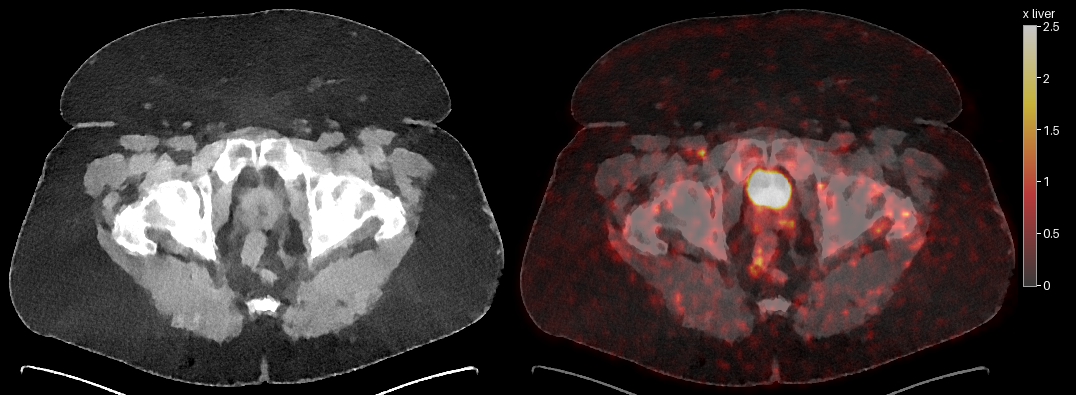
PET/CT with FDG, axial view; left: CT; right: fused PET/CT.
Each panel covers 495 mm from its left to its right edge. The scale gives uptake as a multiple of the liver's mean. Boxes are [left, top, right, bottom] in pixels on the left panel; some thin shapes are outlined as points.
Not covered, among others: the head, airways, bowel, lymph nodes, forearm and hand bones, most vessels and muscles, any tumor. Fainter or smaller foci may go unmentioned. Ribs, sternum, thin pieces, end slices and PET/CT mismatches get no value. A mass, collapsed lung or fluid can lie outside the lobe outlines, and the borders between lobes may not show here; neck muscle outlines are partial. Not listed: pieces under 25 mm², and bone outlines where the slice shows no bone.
The slice passes through the pelvis.
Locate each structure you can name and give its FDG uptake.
Left femoral artery: [332, 132, 343, 145]. Right femoral artery: [170, 138, 182, 149]. The left femoral vein is at [318, 135, 331, 149]. Right femoral vein: [183, 138, 195, 151]. Left gluteus maximus [287, 243, 403, 334]: mean uptake 0.2 times the liver's. The right gluteus maximus is at [122, 258, 237, 337], mean uptake 0.2 times the liver's. Left iliopsoas, [340, 152, 375, 182], mean uptake 0.1 times the liver's. Right iliopsoas, [146, 156, 175, 180], mean uptake 0.2 times the liver's. The left hip bone is at outline 264,139 286,139 303,165 327,174 329,181 315,194 316,207 336,222 355,225 341,241 313,259 310,259 313,225 305,172 299,173 295,182 290,182 275,168 262,164 259,161 260,142, mean uptake 0.4 times the liver's. The right hip bone around the acetabulum is at [171, 176, 215, 259], mean uptake 0.3 times the liver's. Right pubic bone [211, 139, 256, 182]: mean uptake 0.6 times the liver's. Coccyx or lowest sacrum: [248, 298, 276, 311]. Left femur [322, 174, 405, 241]: mean uptake 0.3 times the liver's. Right femur, [115, 179, 200, 254], mean uptake 0.2 times the liver's.
Further areas of uptake in the abdomen or pelvis: [237, 170, 279, 207]; peak over 2.5 x liver, where the scale ends.